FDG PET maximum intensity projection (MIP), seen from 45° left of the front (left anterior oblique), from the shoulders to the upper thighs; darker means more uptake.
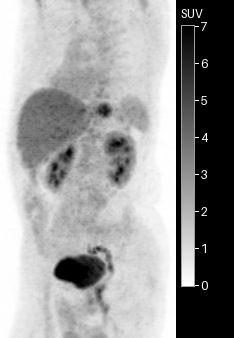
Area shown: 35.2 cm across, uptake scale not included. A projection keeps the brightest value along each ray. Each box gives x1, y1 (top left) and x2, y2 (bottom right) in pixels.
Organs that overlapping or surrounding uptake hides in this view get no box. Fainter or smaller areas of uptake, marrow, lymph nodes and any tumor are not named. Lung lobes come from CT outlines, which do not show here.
Liver, x1=12 y1=87 x2=97 y2=176, projected value about SUV 3.6. Spleen, x1=108 y1=94 x2=150 y2=135, projected value about SUV 2.3. Left kidney x1=97 y1=127 x2=137 y2=191: peak above SUV 7, the top of the scale. The right kidney is at x1=39 y1=142 x2=78 y2=195, peak above SUV 7, the top of the scale. The urinary bladder is at x1=52 y1=254 x2=106 y2=290, peak above SUV 7, the top of the scale.